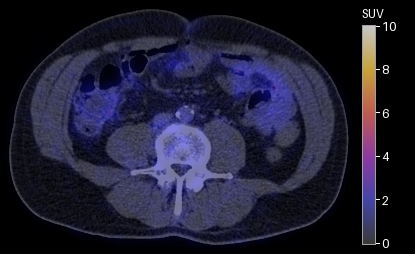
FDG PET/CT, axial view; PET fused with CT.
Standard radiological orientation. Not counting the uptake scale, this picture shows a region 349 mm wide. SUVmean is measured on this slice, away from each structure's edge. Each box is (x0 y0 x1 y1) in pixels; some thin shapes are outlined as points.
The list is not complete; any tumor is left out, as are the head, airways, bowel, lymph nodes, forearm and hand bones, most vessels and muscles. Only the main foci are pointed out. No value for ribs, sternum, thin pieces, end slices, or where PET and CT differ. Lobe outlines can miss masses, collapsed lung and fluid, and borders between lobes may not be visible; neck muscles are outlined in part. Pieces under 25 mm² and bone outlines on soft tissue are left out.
The slice passes through the abdomen.
On this slice:
- Aorta: (176 106 193 120)
- Inferior vena cava: (154 113 172 125)
- Left deep back muscles: (185 181 248 228); SUVmean about 0.7
- Right deep back muscles: (111 178 173 225); SUVmean about 0.7
- Left psoas: (206 121 244 171); SUVmean about 0.7
- Right psoas: (109 124 155 165); SUVmean about 0.7
- Vertebrae (parts of two levels): outline 170,126 185,126 202,132 209,143 206,170 231,175 229,179 207,177 199,190 195,190 191,177 184,177 177,214 174,211 176,177 170,176 158,183 151,174 131,174 138,169 154,167 158,160 155,141 and (187 178 194 186); SUVmean about 1.4